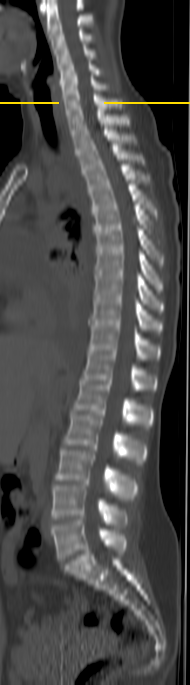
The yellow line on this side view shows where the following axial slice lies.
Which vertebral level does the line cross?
The line crosses the C7 vertebral body.
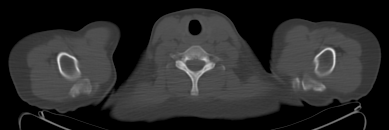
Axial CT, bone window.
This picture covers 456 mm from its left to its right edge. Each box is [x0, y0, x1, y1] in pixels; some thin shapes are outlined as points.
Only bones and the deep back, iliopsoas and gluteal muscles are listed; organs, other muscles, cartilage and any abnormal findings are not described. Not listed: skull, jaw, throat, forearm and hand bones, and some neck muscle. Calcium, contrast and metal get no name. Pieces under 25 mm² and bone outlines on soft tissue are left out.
Labeled structures:
- C7: outline 191,46 199,46 207,53 222,59 197,79 196,95 191,93 191,78 176,66 176,60 170,55 184,52
- Left clavicle: [294, 79, 299, 86]
- Left humerus: [314, 46, 335, 77]
- Right humerus: [57, 51, 81, 81]
- Left scapula: [302, 75, 324, 90]
- Right scapula: [71, 78, 88, 94]
- Left paraspinal muscles: [200, 74, 220, 94]
- Right paraspinal muscles: [168, 71, 187, 92]